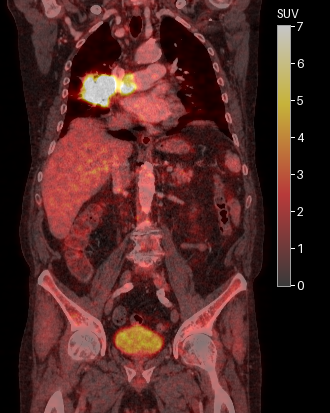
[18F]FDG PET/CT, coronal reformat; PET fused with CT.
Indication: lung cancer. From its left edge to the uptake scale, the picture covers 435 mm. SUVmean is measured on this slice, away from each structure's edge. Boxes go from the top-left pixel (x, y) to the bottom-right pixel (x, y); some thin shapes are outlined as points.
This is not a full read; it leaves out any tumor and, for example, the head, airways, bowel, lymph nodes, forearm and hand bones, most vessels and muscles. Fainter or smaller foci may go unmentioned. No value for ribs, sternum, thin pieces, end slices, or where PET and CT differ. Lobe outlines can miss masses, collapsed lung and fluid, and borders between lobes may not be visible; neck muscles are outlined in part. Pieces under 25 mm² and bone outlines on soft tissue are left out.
The plane lies in the middle of the trunk.
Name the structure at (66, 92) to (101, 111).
Right middle lobe.
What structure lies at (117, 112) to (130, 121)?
Right atrium.
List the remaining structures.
Left iliac vein: (153, 274) to (165, 288)
Left lower lobe: outline (207, 107) (220, 107) (223, 109) (226, 126) (231, 136) (223, 132) (216, 122) (210, 119) (187, 121) (175, 132) (168, 134) (168, 131) (177, 126) (180, 118) (188, 112) (199, 111); SUVmean 0.8
Left upper lobe: (160, 17) to (222, 111); SUVmean 0.6
Right humerus: (41, 0) to (59, 16); SUVmean 1.1
Right pubic bone: (124, 366) to (134, 380)
Left pubic bone: (141, 366) to (153, 381)
Right ribs: (89, 21) to (101, 31) and (76, 39) to (83, 46) and (65, 61) to (70, 69) and (63, 77) to (69, 84) and (62, 89) to (67, 96) and (61, 104) to (65, 113) and (56, 121) to (62, 130) and (48, 141) to (53, 153) and (37, 171) to (41, 181) and (35, 194) to (39, 203)
Left ribs: (176, 17) to (189, 27) and (194, 34) to (203, 41) and (207, 47) to (213, 54) and (213, 62) to (217, 71) and (218, 77) to (222, 84) and (221, 92) to (227, 102) and (225, 112) to (231, 121) and (232, 134) to (237, 145) and (242, 165) to (247, 174) and (246, 196) to (250, 207)
Left adrenal gland: (169, 184) to (173, 185)
Right iliopsoas: outline (118, 248) (121, 253) (119, 269) (103, 301) (100, 313) (97, 316) (92, 316) (63, 294) (57, 284) (62, 284) (80, 296) (87, 295) (91, 290) (98, 268) and (66, 368) to (76, 383); SUVmean 0.9
Right gluteus medius: (34, 300) to (48, 344); SUVmean 1.2
Right lower lobe: outline (77, 109) (90, 112) (106, 111) (98, 116) (74, 118) (67, 124) (63, 133) (62, 129) (66, 114) and (113, 130) to (131, 138)
Left ilium and acetabulum: outline (235, 274) (240, 274) (243, 277) (245, 281) (244, 290) (235, 293) (222, 306) (212, 321) (211, 333) (208, 337) (201, 335) (190, 337) (177, 347) (177, 356) (174, 357) (171, 347) (173, 346) (174, 336) (182, 323) (202, 307) (219, 297) (229, 286); SUVmean 1.9
Left gluteus minimus: (217, 302) to (231, 345); SUVmean 0.9
Left external iliac vein: (171, 309) to (177, 321)
Right gluteus minimus: (46, 293) to (62, 337); SUVmean 1.1
Left gluteus medius: (231, 292) to (244, 343); SUVmean 1.2
Pancreas: (171, 166) to (191, 183); SUVmean 1.8
Vertebrae (parts of three levels): (133, 222) to (158, 233) and (129, 234) to (163, 255) and (129, 256) to (158, 265); SUVmean 1.7
Left atrium: (123, 91) to (168, 121); SUVmean 2.2
Stomach: (156, 139) to (189, 153); SUVmean 1.6
Right ilium and acetabulum: outline (45, 270) (48, 271) (53, 283) (63, 295) (90, 316) (100, 321) (106, 346) (102, 355) (101, 347) (99, 346) (98, 348) (90, 336) (85, 333) (74, 333) (71, 330) (70, 321) (54, 296) (38, 284) (38, 276); SUVmean 1.8
Spleen: (225, 151) to (239, 171); SUVmean 1.8
Aorta: (138, 163) to (154, 213) and (134, 44) to (159, 63); SUVmean 1.9
Right iliac vein: (120, 270) to (130, 283) and (104, 300) to (112, 314); SUVmean 1.1
Right iliac artery: outline (129, 283) (131, 284) (131, 286) (128, 290) (122, 290) (114, 297) (110, 297) (113, 291)
Left humerus: (209, 0) to (230, 8); SUVmean 0.8
Left iliopsoas: outline (166, 234) (169, 235) (178, 256) (189, 268) (192, 288) (196, 294) (206, 295) (224, 280) (229, 280) (228, 286) (219, 296) (197, 309) (187, 318) (182, 318) (180, 314) (176, 294) (168, 275) (164, 245) and (202, 377) to (212, 391); SUVmean 0.8
Pulmonary artery: (129, 62) to (164, 89); SUVmean 1.7
Urinary bladder: (115, 327) to (160, 354); peak SUV 5.3 in this picture
Left clavicle: (176, 0) to (184, 7)
Inferior vena cava: (110, 139) to (130, 192) and (108, 114) to (130, 130); SUVmean 1.9
Liver: (41, 124) to (112, 238) and (125, 142) to (131, 155); SUVmean 2.2
Left femur: outline (193, 334) (204, 334) (212, 340) (216, 349) (214, 368) (217, 380) (228, 394) (234, 412) (213, 412) (214, 391) (209, 374) (203, 368) (185, 363) (183, 360) (182, 344) (188, 336); SUVmean 1.1
Myocardium: (163, 96) to (182, 125); SUVmean 1.5
Right upper lobe: (71, 23) to (119, 75) and (68, 76) to (80, 91); SUVmean 0.6
Right femur: (67, 330) to (99, 360) and (44, 388) to (63, 412); SUVmean 1.0
Right clavicle: (91, 4) to (100, 13)
Left iliac artery: (157, 289) to (170, 305)
Portal and splenic vein: (166, 166) to (172, 171)
Increased uptake in the chest, right of the midline, next to the right middle lobe and the right upper lobe covers (78, 72) to (136, 107) (peak above SUV 7, the top of the scale).